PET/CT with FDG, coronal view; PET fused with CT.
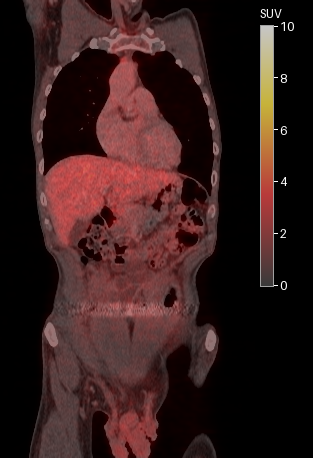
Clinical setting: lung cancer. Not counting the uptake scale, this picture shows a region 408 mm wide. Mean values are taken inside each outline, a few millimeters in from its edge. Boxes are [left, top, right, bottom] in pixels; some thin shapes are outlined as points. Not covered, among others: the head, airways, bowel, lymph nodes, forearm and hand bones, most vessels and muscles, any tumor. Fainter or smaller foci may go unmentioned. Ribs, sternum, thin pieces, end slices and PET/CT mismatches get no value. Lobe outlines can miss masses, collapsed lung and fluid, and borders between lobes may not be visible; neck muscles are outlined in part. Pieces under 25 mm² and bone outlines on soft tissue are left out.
The plane lies in the front part of the trunk.
[{"structure": "gallbladder", "location": "[68, 220, 87, 243]", "uptake": "SUVmean 1.4"}, {"structure": "liver", "location": "[45, 156, 177, 243]", "uptake": "SUVmean 2.9"}, {"structure": "left lower lobe", "location": "[178, 158, 211, 190]", "uptake": "SUVmean 0.4"}, {"structure": "right lower lobe", "location": "outline 69,145 95,146 100,148 105,155 92,155 91,153 68,155 55,160 43,172 46,154 56,146", "uptake": "SUVmean 0.4"}, {"structure": "right middle lobe", "location": "[42, 96, 105, 155]", "uptake": "SUVmean 0.4"}, {"structure": "left upper lobe", "location": "[133, 53, 212, 166]", "uptake": "SUVmean 0.4"}, {"structure": "right upper lobe", "location": "[49, 49, 117, 98]", "uptake": "SUVmean 0.5"}, {"structure": "pancreas", "location": "[118, 205, 145, 230]", "uptake": "SUVmean 1.7"}, {"structure": "stomach", "location": "[141, 178, 182, 228] and [113, 221, 123, 234]", "uptake": "SUVmean 1.5"}, {"structure": "myocardium", "location": "[136, 118, 182, 168]", "uptake": "SUVmean 1.6"}, {"structure": "right atrium", "location": "[94, 98, 124, 155]", "uptake": "SUVmean 1.9"}, {"structure": "left ventricle", "location": "[148, 126, 177, 162]", "uptake": "SUVmean 1.8"}, {"structure": "right ventricle", "location": "outline 137,101 146,105 156,105 157,109 156,117 142,117 138,120 136,126 136,149 141,159 145,161 143,164 129,162 128,160 120,159 116,155 125,142 125,122 136,120 139,117", "uptake": "SUVmean 2.0"}, {"structure": "aorta", "location": "[108, 62, 134, 115]", "uptake": "SUVmean 2.1"}, {"structure": "portal and splenic vein", "location": "[100, 184, 108, 194]"}, {"structure": "pulmonary artery", "location": "[133, 86, 154, 104]", "uptake": "SUVmean 2.0"}, {"structure": "right iliopsoas", "location": "[57, 345, 79, 389]", "uptake": "SUVmean 0.8"}, {"structure": "left ilium", "location": "[205, 330, 215, 350]", "uptake": "SUVmean 0.9"}, {"structure": "right ilium", "location": "[45, 323, 56, 346]", "uptake": "SUVmean 1.1"}, {"structure": "left clavicle", "location": "[147, 28, 152, 35]"}, {"structure": "right clavicle", "location": "[110, 28, 115, 35]"}, {"structure": "sternum", "location": "[111, 34, 151, 52]"}, {"structure": "right ribs", "location": "[72, 53, 78, 61] and [54, 68, 60, 76] and [45, 84, 50, 95] and [40, 109, 44, 119] and [37, 131, 42, 142] and [39, 160, 42, 174] and [41, 193, 45, 204]"}, {"structure": "left ribs", "location": "[176, 60, 181, 67] and [193, 75, 199, 83] and [202, 94, 208, 104] and [209, 118, 213, 129] and [213, 143, 217, 155] and [211, 171, 215, 185] and [209, 205, 214, 217]"}]